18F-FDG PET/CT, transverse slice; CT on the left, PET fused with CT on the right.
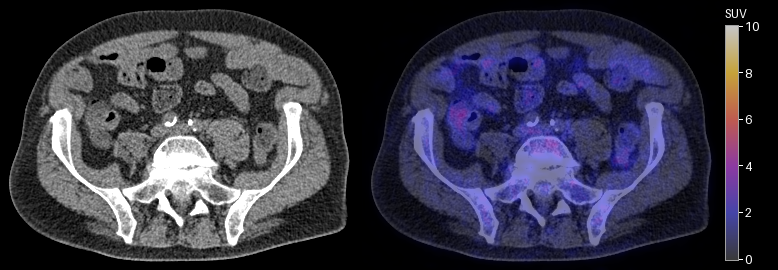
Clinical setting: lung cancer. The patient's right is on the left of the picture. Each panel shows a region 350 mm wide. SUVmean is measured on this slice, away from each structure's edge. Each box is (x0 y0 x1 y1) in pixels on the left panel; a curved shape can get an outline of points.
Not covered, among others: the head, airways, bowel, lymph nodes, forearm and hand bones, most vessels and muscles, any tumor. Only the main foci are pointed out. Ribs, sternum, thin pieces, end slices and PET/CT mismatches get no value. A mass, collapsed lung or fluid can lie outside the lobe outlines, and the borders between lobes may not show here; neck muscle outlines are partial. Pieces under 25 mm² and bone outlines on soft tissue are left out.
Pelvic level.
The left common iliac artery is at (189 118 204 131). The right common iliac artery is at (162 112 177 126). Left common iliac vein at (169 123 191 134). Right common iliac vein: (150 124 166 139). Left deep back muscles (187 217 220 246): SUVmean 0.8. The right deep back muscles are at (138 214 174 245), SUVmean 0.8. Left gluteus maximus at (250 220 280 234). Right gluteus maximus: (85 223 114 237). Left gluteus medius outline 310,127 317,130 325,146 328,157 326,179 305,199 280,213 250,223 253,207 301,165 309,146: SUVmean 0.7. Right gluteus medius, outline 39,149 49,150 73,183 100,198 111,209 114,215 111,225 70,208 44,188 36,168, SUVmean 0.7. Left psoas (207 120 248 162): SUVmean 0.7. The left iliacus is at outline 279,117 283,118 288,130 285,163 266,182 241,185 238,180 241,173 266,169 275,159, SUVmean 1.2. Right iliacus outline 75,135 80,140 81,160 93,169 117,167 120,183 105,185 85,176 73,156 72,140: SUVmean 1.1. Right psoas (115 132 146 160): SUVmean 0.8. The left ilium is at outline 286,101 300,106 300,156 268,191 251,204 241,223 241,233 234,245 230,245 225,233 225,218 230,207 244,190 261,189 271,183 289,156 289,130 282,106, SUVmean 1.7. The right ilium is at outline 64,107 71,110 71,156 78,171 96,186 104,189 117,187 131,209 135,228 129,243 118,234 118,220 109,203 73,176 53,149 50,118, SUVmean 1.8. Sacrum, outline 158,167 204,167 211,170 213,180 240,190 240,194 232,202 216,205 205,199 198,189 193,189 188,196 183,191 164,189 163,196 169,206 183,220 179,226 171,214 158,209 157,197 149,202 139,202 130,200 122,192 122,189 148,180 150,172 and (190 201 208 214), SUVmean 1.6. Vertebra (152 137 217 166): SUVmean 2.2.